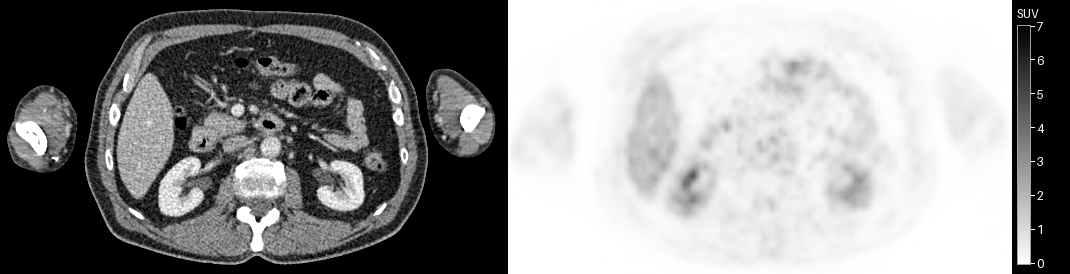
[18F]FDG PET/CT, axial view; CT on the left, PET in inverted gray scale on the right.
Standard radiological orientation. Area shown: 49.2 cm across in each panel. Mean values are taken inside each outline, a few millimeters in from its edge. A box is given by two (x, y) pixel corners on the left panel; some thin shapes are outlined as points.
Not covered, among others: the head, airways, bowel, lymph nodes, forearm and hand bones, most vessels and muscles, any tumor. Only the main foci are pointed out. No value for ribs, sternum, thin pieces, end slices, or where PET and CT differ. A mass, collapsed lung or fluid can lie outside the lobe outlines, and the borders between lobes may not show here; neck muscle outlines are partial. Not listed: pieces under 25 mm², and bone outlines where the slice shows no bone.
Abdominal level.
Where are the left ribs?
At (391, 87)-(399, 102) and (394, 110)-(402, 124) and (401, 148)-(407, 161) and (375, 204)-(385, 213).
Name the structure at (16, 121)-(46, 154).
Right humerus, mean SUV 0.6.
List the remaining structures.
Left humerus: (460, 104)-(484, 131); mean SUV 0.5
Left kidney: (317, 160)-(364, 210); mean SUV 1.9
Right kidney: (158, 157)-(203, 215); mean SUV 2.1
Right ribs: (111, 105)-(119, 122) and (106, 150)-(113, 169) and (129, 208)-(142, 218)
Liver: (117, 73)-(173, 198); mean SUV 1.6
Left psoas muscle: (288, 170)-(300, 206); mean SUV 0.6
Left paraspinal muscles: (264, 219)-(342, 253); mean SUV 0.4
IVC: (223, 136)-(245, 150); mean SUV 0.8
Aorta: (260, 136)-(280, 156); mean SUV 1.1
Right paraspinal muscles: (169, 219)-(250, 253); mean SUV 0.4
Vertebrae (parts of two levels): (235, 159)-(285, 184) and (266, 187)-(277, 195) and (237, 207)-(248, 218) and (271, 208)-(279, 219) and outline (246, 211) (253, 216) (257, 224) (268, 214) (273, 216) (273, 223) (266, 224) (260, 230) (262, 247) (259, 250) (254, 250) (251, 246) (254, 230) (247, 221) (241, 219); mean SUV 0.9
Pancreas: (204, 111)-(245, 138); mean SUV 1.2
Right psoas muscle: (217, 177)-(230, 206); mean SUV 0.4
Increased uptake in or close to the right kidney lies at (181, 172)-(186, 178); SUV up to 4.8 here.